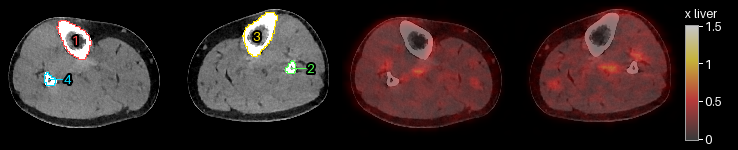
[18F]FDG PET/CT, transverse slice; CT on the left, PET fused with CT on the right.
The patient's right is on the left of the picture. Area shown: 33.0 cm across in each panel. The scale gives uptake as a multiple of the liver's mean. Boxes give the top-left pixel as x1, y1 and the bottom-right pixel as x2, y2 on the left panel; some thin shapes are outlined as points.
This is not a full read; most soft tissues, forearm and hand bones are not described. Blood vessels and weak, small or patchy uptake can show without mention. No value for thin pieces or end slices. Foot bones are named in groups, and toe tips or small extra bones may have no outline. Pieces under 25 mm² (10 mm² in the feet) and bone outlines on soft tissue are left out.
Lower legs.
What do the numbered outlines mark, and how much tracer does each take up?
1: right tibia, mean uptake 0.1 times the liver's
2: left fibula
3: left tibia, mean uptake 0.1 times the liver's
4: right fibula